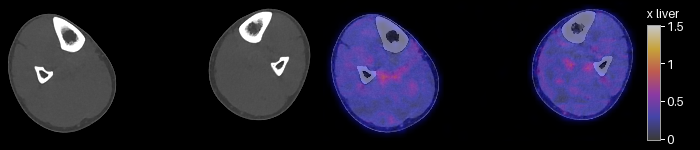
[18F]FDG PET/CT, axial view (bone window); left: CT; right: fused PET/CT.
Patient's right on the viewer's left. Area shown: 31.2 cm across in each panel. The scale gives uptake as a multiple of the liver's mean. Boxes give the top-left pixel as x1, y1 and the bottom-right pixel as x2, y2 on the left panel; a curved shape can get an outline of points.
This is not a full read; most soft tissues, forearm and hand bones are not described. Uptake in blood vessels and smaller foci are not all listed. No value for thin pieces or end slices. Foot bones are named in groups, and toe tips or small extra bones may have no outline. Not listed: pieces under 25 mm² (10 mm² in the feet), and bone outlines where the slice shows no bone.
The slice passes through the lower legs.
| Structure | Location | Uptake |
|---|---|---|
| left fibula | x1=271 y1=55 x2=288 y2=75 | - |
| right fibula | x1=34 y1=66 x2=52 y2=83 | - |
| left tibia | x1=239 y1=10 x2=273 y2=43 | about 0.1 x liver |
| right tibia | x1=53 y1=16 x2=84 y2=52 | about 0.1 x liver |